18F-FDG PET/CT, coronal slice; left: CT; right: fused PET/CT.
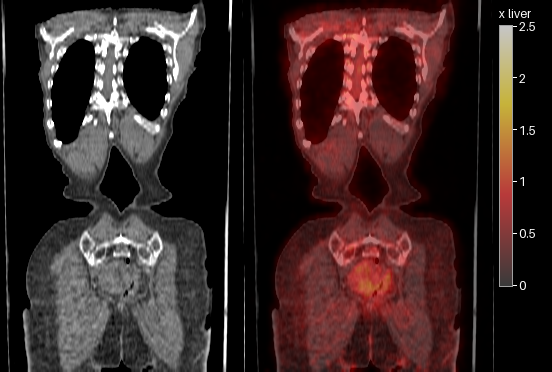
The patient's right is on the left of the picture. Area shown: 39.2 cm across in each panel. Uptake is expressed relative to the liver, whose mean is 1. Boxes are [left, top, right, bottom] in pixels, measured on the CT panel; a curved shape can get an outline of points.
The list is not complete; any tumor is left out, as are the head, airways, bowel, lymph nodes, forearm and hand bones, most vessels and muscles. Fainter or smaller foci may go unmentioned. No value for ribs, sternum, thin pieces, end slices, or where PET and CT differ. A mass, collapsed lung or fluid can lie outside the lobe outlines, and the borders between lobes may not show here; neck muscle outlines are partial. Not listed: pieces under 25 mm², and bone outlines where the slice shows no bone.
The plane lies in the back part of the trunk.
| Structure | Location | Uptake |
|---|---|---|
| left lower lobe | [124, 41, 166, 118] | mean uptake 0.2 times the liver's |
| right lower lobe | [52, 41, 93, 140] | mean uptake 0.3 times the liver's |
| left upper lobe | [140, 38, 162, 55] | - |
| left deep back muscles | [112, 113, 150, 158] and [125, 219, 149, 240] and [118, 19, 133, 37] | mean uptake 0.4 times the liver's |
| right deep back muscles | [74, 113, 107, 171] and [93, 219, 116, 243] and [95, 19, 111, 33] | mean uptake 0.5 times the liver's |
| left gluteus maximus | [135, 244, 182, 362] | mean uptake 0.4 times the liver's |
| right gluteus maximus | [53, 241, 107, 365] | mean uptake 0.4 times the liver's |
| left ilium | [148, 231, 161, 262] | mean uptake 0.5 times the liver's |
| right ilium | [80, 231, 93, 262] | mean uptake 0.5 times the liver's |
| sacrum | outline 120,234 122,238 126,238 127,241 133,241 134,244 144,244 151,253 151,265 142,262 137,247 132,246 131,243 126,244 129,255 113,255 118,244 112,243 111,246 106,247 101,262 91,265 91,256 96,247 99,244 106,244 107,241 109,244 115,238 119,238 | mean uptake 0.7 times the liver's |
| left scapula | outline 192,13 195,13 193,24 182,34 175,47 177,77 173,77 174,41 169,37 168,33 160,33 157,22 159,25 167,25 168,28 172,28 173,34 181,34 189,24 | - |
| right scapula | outline 41,28 44,28 45,33 49,34 50,38 60,38 61,34 65,34 69,28 72,28 71,33 67,34 65,40 60,40 59,43 55,44 52,58 50,58 50,44 42,37 | - |
| vertebrae (parts of 8 levels) | [113, 19, 115, 24] and [110, 28, 117, 37] and [97, 34, 128, 49] and [102, 47, 105, 55] and [115, 47, 119, 58] and [100, 63, 104, 74] and [113, 66, 115, 74] and [99, 81, 102, 90] and [112, 81, 117, 96] and outline 98,94 103,97 106,103 110,102 112,94 116,94 116,99 125,103 124,108 110,109 109,124 103,108 92,108 98,99 and [94, 119, 96, 124] and [109, 131, 112, 137] | - |
| right ribs | [86, 34, 96, 40] and [95, 44, 100, 52] and [57, 50, 64, 58] and [96, 59, 99, 71] and [51, 66, 58, 74] and [94, 75, 98, 87] and [48, 81, 52, 87] and [90, 91, 96, 102] and [47, 100, 51, 108] and [83, 113, 91, 124] and [48, 119, 52, 127] and [54, 141, 60, 146] | - |
| left ribs | [146, 28, 162, 37] and [129, 38, 136, 43] and [163, 44, 170, 52] and [121, 47, 127, 58] and [166, 59, 171, 65] and [118, 63, 123, 71] and [167, 75, 171, 83] and [117, 78, 122, 87] and [165, 94, 169, 102] and [122, 94, 128, 102] and [161, 109, 166, 118] and [135, 116, 158, 133] | - |